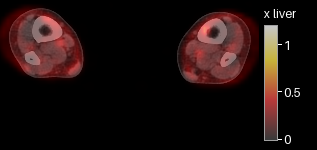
PET/CT with FDG, axial view; fused image.
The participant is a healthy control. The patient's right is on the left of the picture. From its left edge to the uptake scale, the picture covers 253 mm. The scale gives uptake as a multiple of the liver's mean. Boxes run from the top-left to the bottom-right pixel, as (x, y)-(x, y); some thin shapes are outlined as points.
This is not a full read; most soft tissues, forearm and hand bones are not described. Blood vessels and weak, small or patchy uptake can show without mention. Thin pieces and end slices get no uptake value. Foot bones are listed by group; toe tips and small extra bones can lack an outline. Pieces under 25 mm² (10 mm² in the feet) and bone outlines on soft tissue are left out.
The slice passes through the lower legs.
Outlined structures:
- Left fibula: (220, 52)-(235, 66)
- Right fibula: (25, 51)-(39, 65)
- Left tibia: (197, 18)-(226, 43); mean uptake 0.2 times the liver's
- Right tibia: (32, 16)-(61, 42); mean uptake 0.2 times the liver's